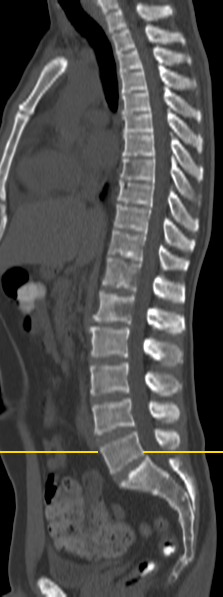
The yellow line on this side view shows where the following axial slice lies.
The slice is at L5.
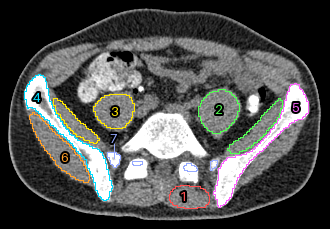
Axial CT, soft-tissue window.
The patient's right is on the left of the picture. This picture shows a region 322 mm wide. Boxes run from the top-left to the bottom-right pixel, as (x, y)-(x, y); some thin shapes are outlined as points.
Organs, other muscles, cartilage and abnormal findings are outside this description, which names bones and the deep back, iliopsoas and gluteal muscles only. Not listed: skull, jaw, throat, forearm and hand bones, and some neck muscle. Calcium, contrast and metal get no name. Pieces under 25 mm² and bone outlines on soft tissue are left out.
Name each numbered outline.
1: left deep back muscles
2: left psoas and iliacus
3: right psoas and iliacus
4: right ilium
5: left ilium
6: right gluteus medius
7: sacrum
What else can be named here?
L5 vertebra: (123, 114)-(205, 157) and (135, 166)-(145, 177) and (180, 171)-(191, 180)
Right deep back muscles: (115, 178)-(157, 205)
Left gluteus medius: outline (294, 123) (300, 124) (300, 133) (291, 150) (256, 179) (241, 185) (244, 171) (255, 158)